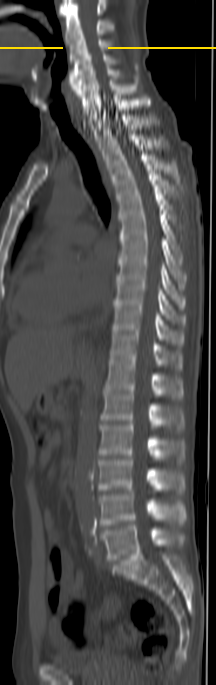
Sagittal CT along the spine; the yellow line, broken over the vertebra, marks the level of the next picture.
The line crosses the C3 vertebral body.
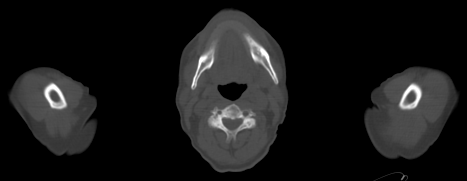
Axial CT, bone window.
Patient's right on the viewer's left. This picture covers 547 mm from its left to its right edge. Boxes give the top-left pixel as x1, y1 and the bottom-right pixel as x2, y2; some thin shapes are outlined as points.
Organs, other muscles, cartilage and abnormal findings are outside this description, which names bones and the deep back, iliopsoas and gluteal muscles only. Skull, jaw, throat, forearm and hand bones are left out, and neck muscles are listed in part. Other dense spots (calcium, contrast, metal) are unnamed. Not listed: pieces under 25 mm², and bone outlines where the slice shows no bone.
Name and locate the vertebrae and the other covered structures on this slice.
[{"structure": "C3 vertebra", "location": "x1=208 y1=104 x2=254 y2=141"}, {"structure": "left humerus", "location": "x1=399 y1=82 x2=422 y2=109"}, {"structure": "right humerus", "location": "x1=43 y1=82 x2=66 y2=109"}]